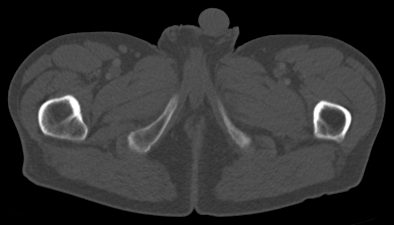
Transverse CT slice, bone window.
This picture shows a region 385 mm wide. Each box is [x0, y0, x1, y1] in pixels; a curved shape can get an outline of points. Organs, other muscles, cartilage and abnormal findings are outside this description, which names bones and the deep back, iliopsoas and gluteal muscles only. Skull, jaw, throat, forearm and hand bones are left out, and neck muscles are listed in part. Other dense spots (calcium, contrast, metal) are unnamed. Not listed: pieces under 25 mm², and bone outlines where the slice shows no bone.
The slice passes through the pelvis.
On this slice:
Left inferior pubic (ischiopubic) ramus and ischium: outline 217,99 221,101 233,126 250,138 247,147 240,147 229,135 217,106
Right inferior pubic (ischiopubic) ramus and ischium: outline 174,94 178,94 176,107 158,140 145,152 131,150 129,133 158,119
Left femur: [313, 100, 351, 142]
Right femur: [37, 94, 87, 140]
Left gluteus maximus: [219, 147, 338, 200]
Right gluteus maximus: [45, 147, 172, 200]
Right iliopsoas: [79, 90, 87, 101]